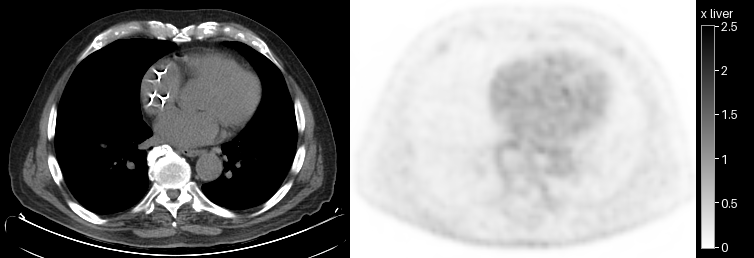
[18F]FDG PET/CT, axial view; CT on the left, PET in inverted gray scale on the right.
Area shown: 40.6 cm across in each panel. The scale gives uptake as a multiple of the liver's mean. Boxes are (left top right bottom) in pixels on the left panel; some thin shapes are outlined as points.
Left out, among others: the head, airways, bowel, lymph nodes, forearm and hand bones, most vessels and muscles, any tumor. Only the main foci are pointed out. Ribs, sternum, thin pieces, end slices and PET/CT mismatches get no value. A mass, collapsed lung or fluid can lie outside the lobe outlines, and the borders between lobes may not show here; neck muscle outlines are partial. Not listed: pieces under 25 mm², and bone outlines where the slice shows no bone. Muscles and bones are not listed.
Thoracic level.
Lower lobe of the left lung (203 103 297 208): about 0.2 x liver. The lower lobe of the right lung is at (55 121 152 213), about 0.2 x liver. Middle lobe of the right lung (55 39 175 134): about 0.1 x liver. The upper lobe of the left lung is at outline 235,41 262,54 280,71 290,103 272,108 254,120 263,103 264,82 254,64 239,48 231,44, about 0.1 x liver. The heart muscle is at outline 240,67 258,76 262,86 261,101 247,125 239,131 225,134 222,129 240,119 251,102 250,82 245,77 236,77 215,93 201,87 220,74, about 0.5 x liver. Left atrium, (154 112 219 146), about 0.7 x liver. The right atrium is at (139 63 179 115), about 0.7 x liver. Left ventricle, (194 77 251 128), about 0.7 x liver. The right ventricle is at (169 51 240 86), about 0.6 x liver. Aorta, (195 153 222 181), about 0.7 x liver.